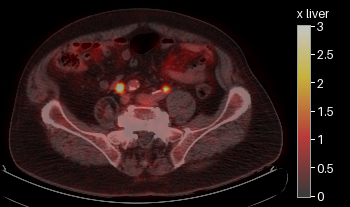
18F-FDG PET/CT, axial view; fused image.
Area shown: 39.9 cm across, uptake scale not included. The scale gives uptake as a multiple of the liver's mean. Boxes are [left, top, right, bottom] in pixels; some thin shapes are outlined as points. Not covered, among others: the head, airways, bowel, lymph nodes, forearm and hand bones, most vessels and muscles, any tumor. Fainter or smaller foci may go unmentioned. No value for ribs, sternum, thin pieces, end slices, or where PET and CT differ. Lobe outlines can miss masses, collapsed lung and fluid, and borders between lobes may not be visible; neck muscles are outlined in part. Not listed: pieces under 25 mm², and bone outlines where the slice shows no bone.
The slice passes through the pelvis.
[{"structure": "left iliac artery", "location": "[151, 90, 168, 99]"}, {"structure": "right iliac artery", "location": "[127, 80, 138, 90]"}, {"structure": "left iliac vein", "location": "[136, 94, 156, 105]"}, {"structure": "right common iliac vein", "location": "[120, 94, 129, 103]"}, {"structure": "left deep back muscles", "location": "[149, 149, 169, 174]", "uptake": "mean uptake 0.3 times the liver's"}, {"structure": "right deep back muscles", "location": "[122, 148, 140, 174]", "uptake": "mean uptake 0.3 times the liver's"}, {"structure": "left gluteus maximus", "location": "[199, 164, 207, 167]"}, {"structure": "left gluteus medius", "location": "[189, 115, 248, 159]", "uptake": "mean uptake 0.2 times the liver's"}, {"structure": "right gluteus medius", "location": "[48, 131, 103, 163]", "uptake": "mean uptake 0.3 times the liver's"}, {"structure": "left psoas", "location": "[166, 91, 193, 120]", "uptake": "mean uptake 0.2 times the liver's"}, {"structure": "left iliacus", "location": "outline 224,97 226,100 223,110 213,122 196,128 190,127 192,121 213,113", "uptake": "mean uptake 0.2 times the liver's"}, {"structure": "right psoas", "location": "[95, 104, 113, 126]", "uptake": "mean uptake 0.3 times the liver's"}, {"structure": "right iliacus", "location": "outline 69,115 87,125 98,127 99,129 96,131 84,129 77,125"}, {"structure": "left ilium", "location": "outline 235,87 243,89 249,95 249,106 235,119 201,136 188,149 183,162 174,167 171,152 186,130 199,130 217,120 226,106 230,91", "uptake": "mean uptake 0.4 times the liver's"}, {"structure": "right ilium", "location": "outline 52,100 59,104 66,118 77,128 84,132 105,136 120,155 116,166 87,140 61,128 48,126 42,118 42,109", "uptake": "mean uptake 0.5 times the liver's"}, {"structure": "sacrum", "location": "[107, 120, 182, 144]", "uptake": "mean uptake 0.4 times the liver's"}, {"structure": "vertebra", "location": "[119, 106, 166, 121]"}]
There is increased uptake outside the named organs at [116, 84, 123, 91] (peak above 3 times the liver's mean, the top of the scale).